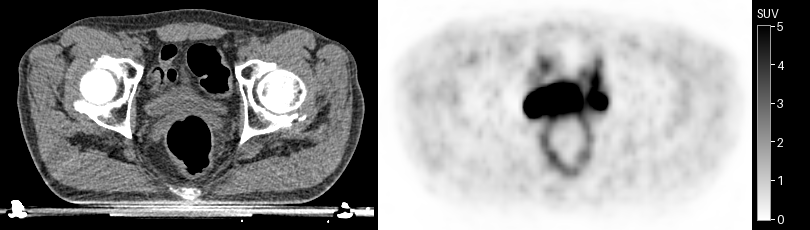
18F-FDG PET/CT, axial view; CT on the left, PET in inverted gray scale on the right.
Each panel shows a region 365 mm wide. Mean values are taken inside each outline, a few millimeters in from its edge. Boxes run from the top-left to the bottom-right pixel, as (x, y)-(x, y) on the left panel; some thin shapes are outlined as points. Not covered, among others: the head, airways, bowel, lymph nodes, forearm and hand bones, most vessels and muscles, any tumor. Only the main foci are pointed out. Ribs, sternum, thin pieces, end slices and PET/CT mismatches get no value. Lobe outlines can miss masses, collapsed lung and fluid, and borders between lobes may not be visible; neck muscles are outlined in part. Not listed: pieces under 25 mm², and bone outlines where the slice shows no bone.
Pelvic level.
On this slice:
Urinary bladder: (146, 94)-(178, 113) and (191, 96)-(199, 101); peak over SUV 5, where the scale ends
Left external iliac or femoral artery: (250, 39)-(260, 48)
Right external iliac or femoral artery: (122, 37)-(131, 47)
Left external iliac or femoral vein: (238, 45)-(251, 58)
Right external iliac or femoral vein: (132, 45)-(141, 56)
Left gluteus maximus: (219, 123)-(346, 193); SUVmean about 0.7
Right gluteus maximus: (36, 115)-(157, 191); SUVmean about 0.8
Left gluteus medius: (315, 79)-(343, 136); SUVmean about 0.8
Right gluteus medius: (28, 65)-(69, 131); SUVmean about 1.0
Left gluteus minimus: (306, 66)-(328, 122)
Right gluteus minimus: outline (56, 72) (64, 90) (71, 97) (75, 107) (86, 117) (86, 121) (68, 113) (59, 101) (53, 88) (53, 77); SUVmean about 1.1
Left iliopsoas: (255, 34)-(305, 61); SUVmean about 0.9
Right iliopsoas: (73, 29)-(126, 56); SUVmean about 0.8
Left hip bone around the acetabulum: (235, 60)-(297, 144); SUVmean about 0.6
Right ilium and acetabulum: (78, 55)-(143, 138); SUVmean about 0.6
Coccyx or lowest sacrum: (182, 188)-(195, 198)
Left femur: (258, 67)-(307, 114); SUVmean about 0.5
Right femur: (76, 67)-(117, 105); SUVmean about 0.5
On PET there is increased uptake at (145, 70)-(229, 119), in or next to the urinary bladder (peak over SUV 5, where the scale ends).